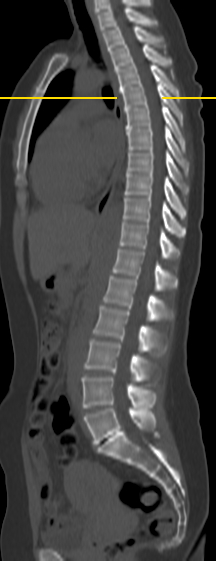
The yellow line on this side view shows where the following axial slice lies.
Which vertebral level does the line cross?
The line runs through the body of T5.
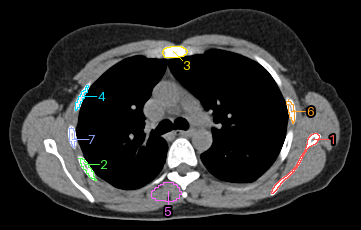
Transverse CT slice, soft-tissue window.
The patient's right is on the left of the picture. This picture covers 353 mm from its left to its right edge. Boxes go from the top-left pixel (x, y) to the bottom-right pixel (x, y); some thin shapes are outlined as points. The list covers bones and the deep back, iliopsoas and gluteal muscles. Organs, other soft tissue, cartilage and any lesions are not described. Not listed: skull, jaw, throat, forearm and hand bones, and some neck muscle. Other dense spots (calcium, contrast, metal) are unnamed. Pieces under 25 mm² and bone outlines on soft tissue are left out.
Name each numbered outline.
1: left scapula
2: right 5th rib
3: sternum
4: right 3rd rib
5: right deep back muscles
6: left 4th rib
7: right 4th rib
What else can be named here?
T5 vertebra: (168, 139) to (196, 167) and (168, 173) to (199, 189)
Left 3rd rib: (257, 58) to (279, 84)
Left 5th rib: (280, 133) to (291, 160)
Right scapula: outline (47, 139) (55, 143) (65, 168) (75, 182) (90, 194) (92, 200) (69, 178) (58, 157) (47, 151) (44, 143)
Left deep back muscles: (189, 181) to (217, 200)